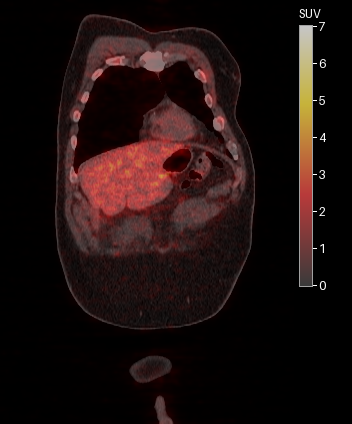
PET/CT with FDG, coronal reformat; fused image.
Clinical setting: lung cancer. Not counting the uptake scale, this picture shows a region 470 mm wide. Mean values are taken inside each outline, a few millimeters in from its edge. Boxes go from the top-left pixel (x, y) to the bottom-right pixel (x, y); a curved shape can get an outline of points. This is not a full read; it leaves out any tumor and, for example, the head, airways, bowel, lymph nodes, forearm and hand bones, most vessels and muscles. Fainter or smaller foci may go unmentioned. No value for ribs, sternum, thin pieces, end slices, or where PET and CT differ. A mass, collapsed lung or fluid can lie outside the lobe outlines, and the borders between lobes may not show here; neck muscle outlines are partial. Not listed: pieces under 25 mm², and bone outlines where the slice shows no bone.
The plane lies in the front part of the trunk.
[{"structure": "liver", "location": "(79, 143) to (181, 213)", "uptake": "mean SUV 2.2"}, {"structure": "lower lobe of the right lung", "location": "(74, 163) to (79, 172)"}, {"structure": "middle lobe of the right lung", "location": "(75, 98) to (160, 162)", "uptake": "mean SUV 0.2, well below the liver"}, {"structure": "upper lobe of the left lung", "location": "(160, 64) to (211, 128)", "uptake": "mean SUV 0.2, well below the liver"}, {"structure": "upper lobe of the right lung", "location": "(84, 68) to (163, 113)", "uptake": "mean SUV 0.3, well below the liver"}, {"structure": "stomach with its contents", "location": "(161, 148) to (192, 175)", "uptake": "mean SUV 1.0; in or next to it: SUV up to 4.1 here"}, {"structure": "right ventricle", "location": "(156, 105) to (193, 140)", "uptake": "mean SUV 1.0, below the liver"}, {"structure": "sternum", "location": "(141, 51) to (164, 70)"}, {"structure": "right ribs", "location": "(107, 58) to (120, 65) and (92, 69) to (102, 80) and (82, 92) to (88, 102) and (74, 111) to (80, 121) and (71, 137) to (76, 149) and (70, 167) to (75, 181)"}, {"structure": "left ribs", "location": "(194, 69) to (205, 82) and (204, 94) to (210, 108) and (220, 118) to (222, 128)"}]